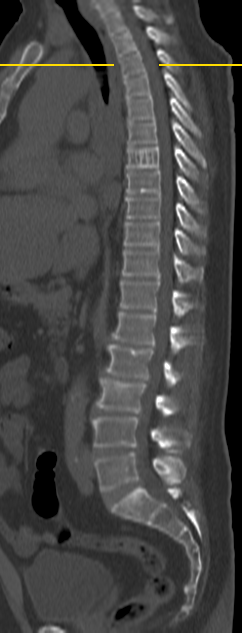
The yellow line on this side view shows where the following axial slice lies.
Level: T3.
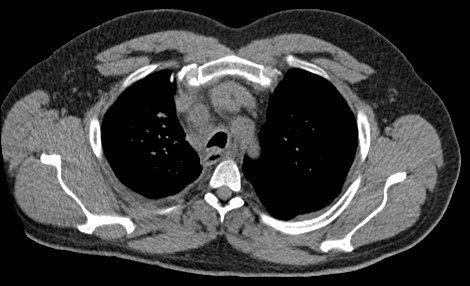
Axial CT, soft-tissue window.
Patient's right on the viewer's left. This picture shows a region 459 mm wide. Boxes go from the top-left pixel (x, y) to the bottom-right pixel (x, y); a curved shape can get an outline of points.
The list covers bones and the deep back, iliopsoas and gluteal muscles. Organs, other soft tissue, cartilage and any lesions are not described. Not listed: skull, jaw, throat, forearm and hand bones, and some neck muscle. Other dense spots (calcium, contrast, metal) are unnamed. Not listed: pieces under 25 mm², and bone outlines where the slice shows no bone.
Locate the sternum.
At (200, 55) to (264, 82).
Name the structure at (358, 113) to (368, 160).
Left 3rd rib.
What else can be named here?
Left deep back muscles: (228, 210) to (260, 237)
Left 1st rib: (263, 71) to (269, 84)
Right deep back muscles: (181, 204) to (217, 232)
Right scapula: outline (43, 154) (59, 156) (63, 183) (88, 211) (96, 215) (126, 217) (132, 223) (132, 229) (127, 231) (119, 223) (105, 223) (91, 232) (81, 230) (78, 227) (87, 221) (87, 217) (77, 201) (62, 187) (57, 169) (42, 162)
Part of T4: (208, 193) to (216, 198)
Left scapula: outline (400, 172) (405, 173) (405, 177) (387, 188) (382, 208) (351, 235) (351, 249) (333, 247) (325, 250) (321, 247) (326, 240) (345, 237) (377, 209) (383, 201) (387, 179)
Right 2nd rib: (123, 65) to (154, 87)
T3 vertebra: (211, 161) to (239, 190) and (206, 195) to (242, 220)
Right 3rd rib: (91, 121) to (100, 157)
Left 4th rib: outline (358, 179) (356, 189) (342, 211) (322, 226) (308, 231) (286, 232) (262, 219) (264, 215) (291, 224) (319, 218)
Left 2nd rib: (297, 61) to (328, 78)
Right 1st rib: (177, 65) to (200, 85)